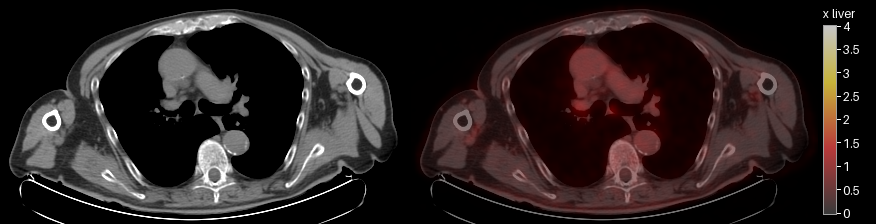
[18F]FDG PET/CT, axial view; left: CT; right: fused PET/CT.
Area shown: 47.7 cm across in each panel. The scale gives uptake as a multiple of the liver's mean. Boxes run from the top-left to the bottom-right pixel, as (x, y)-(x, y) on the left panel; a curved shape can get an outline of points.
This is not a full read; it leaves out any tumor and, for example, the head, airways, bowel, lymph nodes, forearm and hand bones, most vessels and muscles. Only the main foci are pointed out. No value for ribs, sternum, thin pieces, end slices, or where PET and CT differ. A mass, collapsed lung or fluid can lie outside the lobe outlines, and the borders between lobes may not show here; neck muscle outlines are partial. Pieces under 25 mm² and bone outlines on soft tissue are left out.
The slice passes through the chest.
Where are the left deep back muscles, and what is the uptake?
At (221, 187)-(248, 200); mean uptake 0.3 times the liver's.
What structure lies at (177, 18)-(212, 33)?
Sternum.
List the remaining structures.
Aorta: (159, 49)-(196, 80) and (223, 129)-(248, 154); mean uptake 0.7 times the liver's
Left scapula: outline (318, 143) (322, 145) (323, 150) (319, 154) (311, 156) (306, 161) (296, 180) (287, 186) (286, 184) (291, 182) (298, 175) (306, 158) (313, 147)
Right lower lobe: (137, 114)-(218, 186); mean uptake 0.2 times the liver's
Right upper lobe: (100, 36)-(180, 165); mean uptake 0.2 times the liver's
Right scapula: outline (105, 170) (108, 170) (118, 181) (131, 191) (140, 193) (144, 196) (142, 198) (135, 196) (115, 181) (105, 178) (102, 174)
Vertebrae (parts of two levels): (190, 142)-(234, 190) and (214, 190)-(218, 201); mean uptake 0.6 times the liver's
Right ribs: (106, 52)-(118, 67) and (91, 79)-(98, 91) and (96, 103)-(103, 115) and (108, 127)-(117, 144) and (127, 160)-(144, 184) and (195, 166)-(200, 175)
Pulmonary artery: (198, 72)-(230, 101) and (239, 101)-(246, 113); mean uptake 0.7 times the liver's
Left lower lobe: (223, 108)-(297, 177); mean uptake 0.2 times the liver's
Left ribs: (232, 17)-(239, 22) and (283, 42)-(296, 54) and (302, 68)-(309, 79) and (302, 90)-(307, 100) and (296, 113)-(303, 128) and (284, 147)-(295, 168) and (228, 164)-(232, 172)
Left humerus: (347, 73)-(365, 94); mean uptake 0.2 times the liver's
Right humerus: (42, 110)-(60, 130); mean uptake 0.2 times the liver's
Right deep back muscles: (185, 188)-(212, 203); mean uptake 0.3 times the liver's
Left upper lobe: (188, 24)-(303, 112); mean uptake 0.2 times the liver's